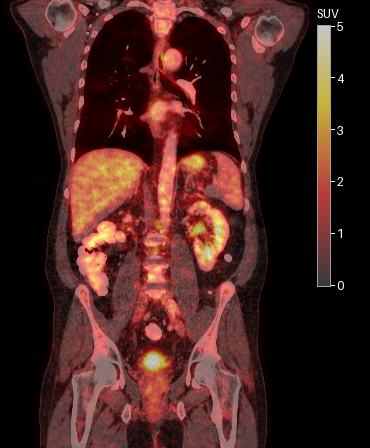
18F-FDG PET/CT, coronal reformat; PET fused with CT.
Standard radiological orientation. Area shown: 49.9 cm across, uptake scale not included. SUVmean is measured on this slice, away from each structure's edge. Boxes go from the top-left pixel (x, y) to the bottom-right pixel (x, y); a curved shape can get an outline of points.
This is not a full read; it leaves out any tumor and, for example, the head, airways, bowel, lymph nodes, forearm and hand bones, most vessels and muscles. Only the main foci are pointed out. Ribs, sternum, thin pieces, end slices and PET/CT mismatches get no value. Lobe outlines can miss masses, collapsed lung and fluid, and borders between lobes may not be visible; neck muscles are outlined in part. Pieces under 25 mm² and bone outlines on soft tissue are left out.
The plane lies in the back part of the trunk.
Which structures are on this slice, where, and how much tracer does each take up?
Structures:
- Left adrenal: (183, 193) to (189, 199)
- Right adrenal: (129, 185) to (138, 197)
- Bladder: (144, 354) to (165, 368); peak above the display maximum of SUV 5
- Left kidney: (188, 201) to (228, 271); mean SUV 3.1
- Liver: (70, 148) to (143, 242); mean SUV 2.5
- Lower lobe of the left lung: (177, 100) to (240, 161); mean SUV 0.5
- Lower lobe of the right lung: (75, 78) to (151, 164); mean SUV 0.5
- Upper lobe of the left lung: (169, 18) to (229, 109); mean SUV 0.4
- Upper lobe of the right lung: (84, 11) to (152, 101); mean SUV 0.4
- Spleen: (204, 151) to (242, 209); mean SUV 1.8
- Stomach with its contents: (181, 155) to (204, 174); mean SUV 3.0
- Left atrium: (151, 104) to (165, 118)
- Aorta: (157, 131) to (175, 231) and (164, 49) to (180, 69); mean SUV 2.1
- Left iliac artery: (169, 299) to (179, 314)
- Left iliac vein: (173, 316) to (184, 336) and (162, 290) to (171, 311); mean SUV 1.7
- Right iliac vein: (132, 287) to (146, 322); mean SUV 1.5
- Pulmonary artery: (176, 78) to (195, 98)
- Left gluteus medius: (227, 295) to (246, 366); mean SUV 0.6
- Right gluteus medius: (59, 302) to (81, 371); mean SUV 0.6
- Left gluteus minimus: (216, 315) to (234, 368); mean SUV 0.6
- Right gluteus minimus: (74, 308) to (93, 366); mean SUV 0.7
- Left iliopsoas muscle: (171, 237) to (218, 338); mean SUV 0.7
- Right iliopsoas muscle: (91, 251) to (138, 339); mean SUV 0.7
- Left iliac bone and acetabulum: outline (226, 281) (231, 282) (234, 286) (234, 292) (222, 308) (217, 322) (215, 351) (219, 358) (217, 362) (204, 362) (197, 366) (194, 375) (195, 369) (192, 370) (191, 376) (194, 379) (195, 377) (196, 381) (199, 382) (199, 385) (194, 387) (185, 383) (188, 361) (197, 340) (204, 334) (218, 311) (220, 288); mean SUV 1.3
- Left ischiopubic ramus and ischium: (175, 400) to (184, 419); mean SUV 1.2
- Right iliac bone and acetabulum: outline (79, 285) (87, 288) (88, 302) (93, 319) (107, 338) (114, 343) (117, 350) (121, 363) (121, 373) (123, 374) (123, 386) (121, 387) (112, 388) (118, 377) (107, 364) (93, 363) (93, 329) (90, 318) (75, 293); mean SUV 1.1
- Right ischium: (121, 404) to (130, 422); mean SUV 1.0
- Left clavicle: (221, 7) to (231, 16)
- Right clavicle: (98, 0) to (108, 7)
- Left femur: (194, 359) to (239, 447); mean SUV 0.8
- Right femur: (71, 360) to (115, 447); mean SUV 0.7
- Left humerus: (253, 14) to (283, 46); mean SUV 0.5
- Right humerus: (44, 0) to (75, 31); mean SUV 0.4
- Left scapula: (252, 34) to (264, 53) and (241, 17) to (249, 27); mean SUV 1.4
- Right scapula: (79, 4) to (87, 15) and (62, 26) to (73, 37)
- Vertebrae (parts of 7 levels): (160, 0) to (170, 2) and (153, 1) to (174, 19) and (155, 19) to (170, 32) and (147, 233) to (161, 236) and (147, 242) to (157, 244) and (150, 255) to (158, 257) and (144, 264) to (167, 281) and (146, 290) to (164, 297); mean SUV 2.2
- Right ribs: (127, 1) to (148, 7) and (104, 14) to (111, 19) and (91, 31) to (96, 36) and (84, 46) to (89, 52) and (82, 61) to (86, 68) and (79, 78) to (83, 86) and (79, 96) to (82, 108) and (74, 120) to (79, 132) and (71, 148) to (74, 161) and (63, 188) to (67, 197)
- Left ribs: (177, 7) to (203, 15) and (218, 27) to (225, 33) and (230, 44) to (234, 48) and (230, 55) to (235, 62) and (230, 74) to (235, 82) and (230, 91) to (235, 101) and (230, 109) to (235, 120) and (233, 131) to (239, 143) and (241, 161) to (245, 171) and (244, 200) to (248, 210)
Increased uptake in or close to the left kidney lies at (196, 227) to (203, 231), (204, 247) to (210, 257) and (215, 222) to (220, 234); brightest of these: peak above the display maximum of SUV 5.